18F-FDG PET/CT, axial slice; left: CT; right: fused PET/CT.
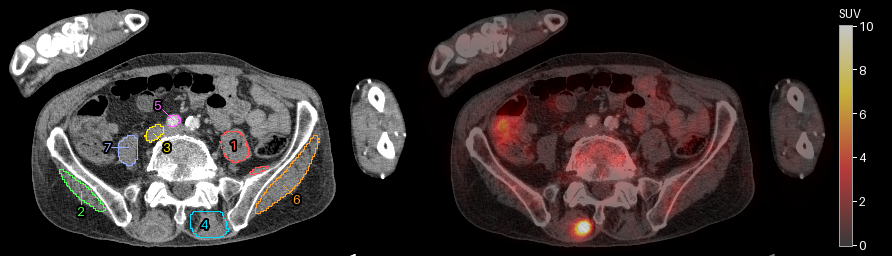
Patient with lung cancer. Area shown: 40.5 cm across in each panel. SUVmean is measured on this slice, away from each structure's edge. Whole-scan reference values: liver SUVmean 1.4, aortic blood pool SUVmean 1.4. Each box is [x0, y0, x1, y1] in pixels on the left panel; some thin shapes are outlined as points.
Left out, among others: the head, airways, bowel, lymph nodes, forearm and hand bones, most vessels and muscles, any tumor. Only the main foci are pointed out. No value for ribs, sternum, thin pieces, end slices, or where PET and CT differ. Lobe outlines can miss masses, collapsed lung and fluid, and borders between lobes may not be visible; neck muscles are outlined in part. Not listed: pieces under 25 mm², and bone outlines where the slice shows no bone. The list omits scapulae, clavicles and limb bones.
Pelvic level.
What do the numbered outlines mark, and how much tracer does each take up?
1: left psoas and iliacus, SUVmean 0.8
2: right gluteus medius, SUVmean 0.4
3: right iliac vein
4: left deep back muscles, SUVmean 0.5
5: right iliac artery
6: left gluteus medius, SUVmean 0.7
7: right psoas, SUVmean 0.7
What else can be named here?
Left iliac artery: [186, 115, 198, 130]
Left iliac vein: [164, 126, 183, 134]
Right deep back muscles: [133, 203, 174, 239]; SUVmean 0.9 outside the focus
Left hip bone: outline 301,101 308,101 317,115 308,140 263,187 252,204 245,227 235,230 227,214 238,202 247,178 268,171 286,156 295,137 298,103; SUVmean 1.1
Right hip bone: outline 55,127 60,127 78,163 122,195 131,215 126,225 118,225 98,195 52,156 47,141; SUVmean 1.1
Sacrum: [219, 177, 243, 196] and [203, 183, 217, 196] and [124, 184, 138, 199] and [149, 184, 157, 191]; SUVmean 0.9
Vertebra: [147, 135, 217, 180] and outline 163,189 169,197 179,201 188,200 198,189 208,201 209,208 205,205 187,205 183,209 185,219 178,223 175,219 176,207 172,203 164,205 158,202 152,205 153,198; SUVmean 2.2
There is a focus of increased uptake in the right deep back muscles (peak above SUV 10, the top of the scale), at [154, 219, 172, 236].
There is also increased uptake at [78, 119, 89, 138] (peak SUV 5.4 in this picture), outside the named organs.